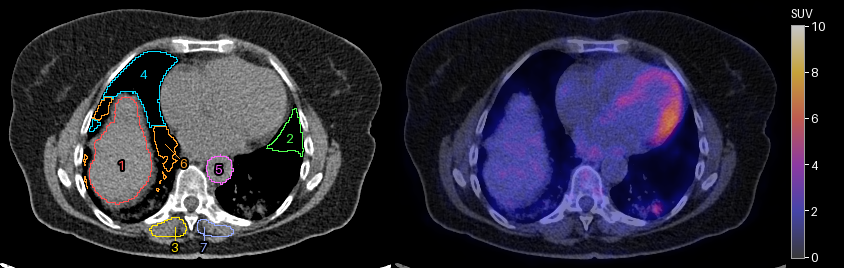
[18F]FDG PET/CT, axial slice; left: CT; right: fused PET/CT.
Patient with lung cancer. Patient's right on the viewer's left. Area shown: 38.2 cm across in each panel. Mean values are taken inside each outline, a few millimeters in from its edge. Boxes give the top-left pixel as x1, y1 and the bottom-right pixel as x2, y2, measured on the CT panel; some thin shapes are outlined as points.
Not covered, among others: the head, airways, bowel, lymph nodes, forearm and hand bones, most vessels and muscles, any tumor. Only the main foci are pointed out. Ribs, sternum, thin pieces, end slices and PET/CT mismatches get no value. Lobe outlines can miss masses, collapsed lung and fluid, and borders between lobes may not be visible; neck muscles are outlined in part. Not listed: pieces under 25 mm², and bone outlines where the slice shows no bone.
Level of the lung bases and upper abdomen.
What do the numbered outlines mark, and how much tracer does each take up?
1: liver, mean SUV 2.1
2: upper lobe of the left lung
3: right paraspinal muscles, mean SUV 0.9
4: middle lobe of the right lung, mean SUV 0.6, well below the liver
5: aorta, mean SUV 1.6, below the liver
6: lower lobe of the right lung
7: left paraspinal muscles, mean SUV 1.0
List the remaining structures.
Lower lobe of the left lung: x1=215 y1=146 x2=301 y2=210 and x1=250 y1=192 x2=258 y2=199; mean SUV 0.8, well below the liver
Heart muscle: outline 257,69 268,69 282,82 287,110 279,127 268,138 246,145 243,140 256,136 275,116 278,92 274,83 260,76 249,82 233,99 214,102 238,79; mean SUV 4.4, well above the liver
Left atrium: x1=181 y1=119 x2=242 y2=151; mean SUV 1.6, below the liver
Right atrium: x1=160 y1=72 x2=205 y2=128; mean SUV 1.4, below the liver
Left ventricle: x1=212 y1=77 x2=277 y2=139; mean SUV 2.5, above the liver
Right ventricle: x1=187 y1=57 x2=259 y2=102; mean SUV 1.5, below the liver
Left scapula: x1=308 y1=174 x2=321 y2=189
Right scapula: x1=58 y1=169 x2=69 y2=185
Sternum: x1=187 y1=41 x2=222 y2=50
Vertebrae (parts of two levels): x1=172 y1=166 x2=219 y2=222 and x1=184 y1=216 x2=197 y2=228; mean SUV 2.2
Right ribs: x1=107 y1=56 x2=133 y2=84 and x1=81 y1=111 x2=91 y2=133 and x1=75 y1=146 x2=82 y2=165 and x1=77 y1=176 x2=85 y2=198 and x1=145 y1=195 x2=173 y2=223 and x1=95 y1=209 x2=119 y2=227
Left ribs: x1=271 y1=60 x2=291 y2=88 and x1=300 y1=111 x2=307 y2=130 and x1=304 y1=139 x2=313 y2=155 and x1=300 y1=162 x2=308 y2=179 and x1=271 y1=196 x2=291 y2=219 and x1=210 y1=198 x2=248 y2=225
A focus of increased uptake lies in the lower chest or upper abdomen, left of the midline, at x1=257 y1=206 x2=264 y2=214; SUV up to 4.5 here.